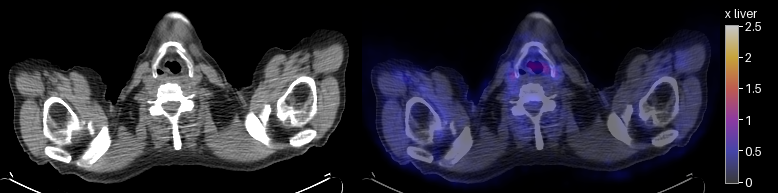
[18F]FDG PET/CT, axial slice; CT on the left, PET fused with CT on the right.
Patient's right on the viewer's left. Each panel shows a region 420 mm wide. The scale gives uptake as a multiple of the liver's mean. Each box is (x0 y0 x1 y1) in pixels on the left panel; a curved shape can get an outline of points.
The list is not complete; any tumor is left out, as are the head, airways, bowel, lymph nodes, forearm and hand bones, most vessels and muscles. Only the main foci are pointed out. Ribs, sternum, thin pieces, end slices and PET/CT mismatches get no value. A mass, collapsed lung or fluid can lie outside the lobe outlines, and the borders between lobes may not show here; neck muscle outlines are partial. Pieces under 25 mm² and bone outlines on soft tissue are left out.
The slice passes through the middle of the neck.
Anatomy and uptake:
- Left deep back muscles (part): (181 118 199 142); mean uptake 0.2 times the liver's
- Right deep back muscles (part): (147 120 168 143); mean uptake 0.3 times the liver's
- Left clavicle: (247 114 270 145); mean uptake 0.1 times the liver's
- Right clavicle: (78 128 109 163); mean uptake 0.2 times the liver's
- Left humerus: (278 75 316 127); mean uptake 0.1 times the liver's
- Right humerus: (44 96 78 145); mean uptake 0.2 times the liver's
- Left scapula: (291 127 314 145) and (260 106 269 124); mean uptake 0.1 times the liver's
- Right scapula: (46 144 70 161); mean uptake 0.2 times the liver's
- Cervical vertebrae (parts of three levels): (159 84 178 93) and outline 178,89 182,96 193,95 187,99 192,103 190,109 181,111 178,115 182,103 179,100 167,100 160,107 171,117 171,121 163,113 150,112 153,105 148,101 157,100 159,90 167,95 174,94 and (173 127 180 149)